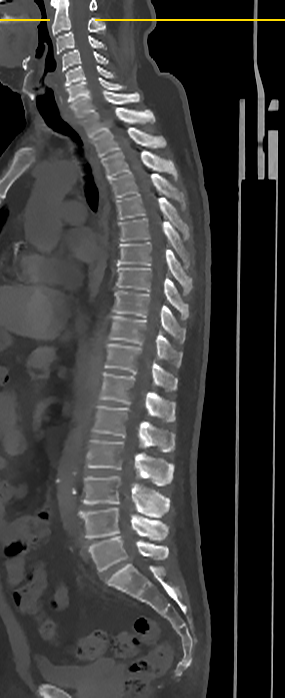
The yellow line on this side view shows where the following axial slice lies.
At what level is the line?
Level: C2.
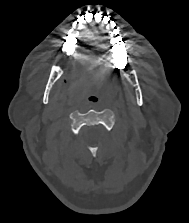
CT, axial slice, bone window.
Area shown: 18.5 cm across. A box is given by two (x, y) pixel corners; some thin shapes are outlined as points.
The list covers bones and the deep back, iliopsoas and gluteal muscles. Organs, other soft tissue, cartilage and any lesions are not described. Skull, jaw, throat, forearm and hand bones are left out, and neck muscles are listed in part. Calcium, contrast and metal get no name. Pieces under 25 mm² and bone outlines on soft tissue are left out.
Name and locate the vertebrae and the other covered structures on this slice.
The C2 vertebra is at (70, 109)-(115, 133) and (90, 148)-(96, 156).